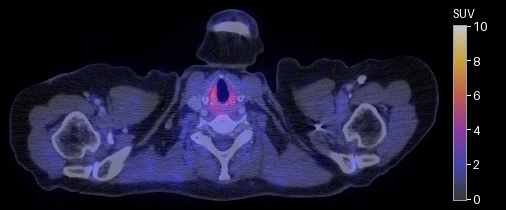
PET/CT with FDG, transverse slice; fused image.
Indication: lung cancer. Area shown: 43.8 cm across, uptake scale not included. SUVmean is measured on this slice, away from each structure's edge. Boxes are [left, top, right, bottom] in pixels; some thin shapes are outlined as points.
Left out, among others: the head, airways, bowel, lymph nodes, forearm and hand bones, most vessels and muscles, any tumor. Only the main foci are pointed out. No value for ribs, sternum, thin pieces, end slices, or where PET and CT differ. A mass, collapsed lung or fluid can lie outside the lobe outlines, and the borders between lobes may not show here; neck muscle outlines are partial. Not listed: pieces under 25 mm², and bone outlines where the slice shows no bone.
Level of the lower cervical spine.
Left deep back muscles (part), [232, 152, 257, 175], SUVmean 1.4. Right deep back muscles (part) [185, 150, 215, 175]: SUVmean 1.5. Left clavicle: [318, 147, 355, 172]. Right clavicle [93, 146, 132, 179]: SUVmean 0.9. Left humerus, [342, 103, 386, 149], SUVmean 0.6. The right humerus is at [52, 111, 99, 159], SUVmean 0.7. The left scapula is at [353, 152, 379, 167], SUVmean 0.7. The right scapula is at [64, 163, 92, 177] and [108, 133, 113, 144], SUVmean 0.7. Cervical vertebrae (parts of two levels) at [199, 115, 248, 132] and outline 244,130 251,130 251,138 244,141 226,162 229,178 219,178 221,161 203,143 196,143 192,138 193,133 206,136 216,150 226,152.
Focal uptake at the level of the lower neck, near the midline, next to the spine, at [208, 86, 237, 114]: peak SUV 5.4 in this picture.